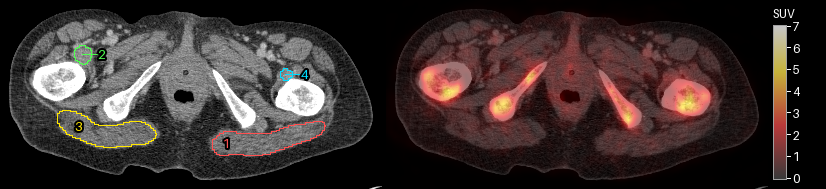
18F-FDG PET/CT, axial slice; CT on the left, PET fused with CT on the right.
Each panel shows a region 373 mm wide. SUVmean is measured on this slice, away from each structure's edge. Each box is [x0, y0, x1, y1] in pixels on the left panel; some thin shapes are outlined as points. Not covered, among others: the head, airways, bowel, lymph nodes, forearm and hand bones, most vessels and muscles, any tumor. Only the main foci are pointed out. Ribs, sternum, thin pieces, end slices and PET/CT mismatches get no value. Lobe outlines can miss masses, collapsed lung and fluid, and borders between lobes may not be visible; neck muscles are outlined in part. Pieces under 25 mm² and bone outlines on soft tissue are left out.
Pelvic level.
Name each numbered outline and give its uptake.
1: left gluteus maximus, SUVmean 0.6
2: right iliopsoas, SUVmean 0.8
3: right gluteus maximus, SUVmean 0.6
4: left iliopsoas
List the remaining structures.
Left inferior pubic (ischiopubic) ramus and ischium: outline 212,70 219,73 232,92 254,112 251,125 244,128 238,122; SUVmean 3.2
Right inferior pubic (ischiopubic) ramus and ischium: outline 155,63 159,63 159,68 129,101 125,117 120,120 107,117 104,101 133,86 144,70; SUVmean 3.7
Left femur: [275, 79, 324, 115]; SUVmean 2.3 away from the focus
Right femur: [33, 62, 85, 100]; SUVmean 2.0 outside the focus
Focal uptake in the left femur, at [296, 99, 305, 107]: peak SUV 5.2 in this picture. A focus of increased uptake lies in the right femur, at [59, 90, 66, 94]; peak SUV 5.1 in this picture.